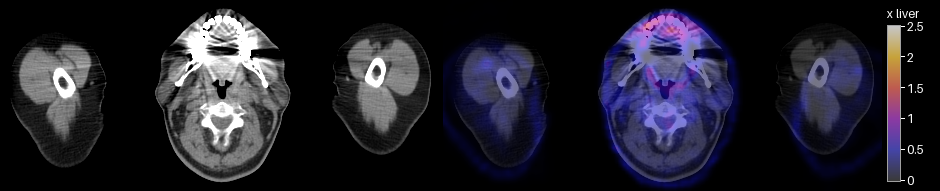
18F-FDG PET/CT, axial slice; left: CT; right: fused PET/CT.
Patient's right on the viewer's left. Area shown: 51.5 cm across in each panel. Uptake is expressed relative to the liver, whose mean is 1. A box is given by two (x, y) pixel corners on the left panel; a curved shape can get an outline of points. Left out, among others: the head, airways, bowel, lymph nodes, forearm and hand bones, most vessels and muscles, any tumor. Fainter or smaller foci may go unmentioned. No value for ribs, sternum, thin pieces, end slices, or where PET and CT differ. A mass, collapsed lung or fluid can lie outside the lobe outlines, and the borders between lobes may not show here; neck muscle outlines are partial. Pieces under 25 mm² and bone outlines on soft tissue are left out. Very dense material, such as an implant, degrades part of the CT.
Level of the upper cervical spine.
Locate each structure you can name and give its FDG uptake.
On this slice:
Left humerus: (366, 58)-(384, 87); mean uptake 0.1 times the liver's
Right humerus: (54, 68)-(74, 97); mean uptake 0.3 times the liver's
Cervical vertebra: outline (220, 102) (232, 106) (236, 114) (241, 111) (238, 107) (245, 112) (239, 116) (242, 124) (228, 134) (226, 145) (225, 130) (234, 119) (231, 114) (209, 116) (211, 123) (219, 131) (215, 143) (213, 131) (202, 124) (205, 116) (200, 108) (204, 104) (214, 106); mean uptake 0.5 times the liver's